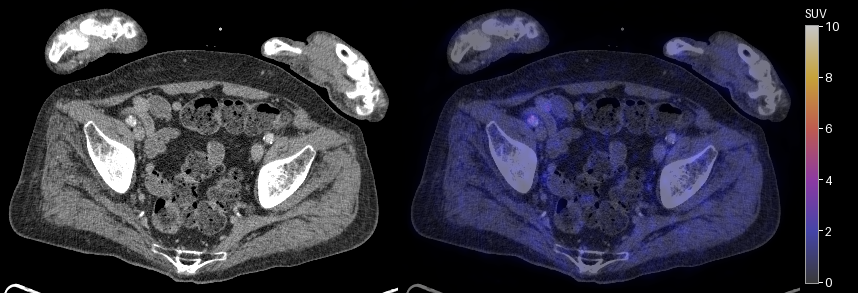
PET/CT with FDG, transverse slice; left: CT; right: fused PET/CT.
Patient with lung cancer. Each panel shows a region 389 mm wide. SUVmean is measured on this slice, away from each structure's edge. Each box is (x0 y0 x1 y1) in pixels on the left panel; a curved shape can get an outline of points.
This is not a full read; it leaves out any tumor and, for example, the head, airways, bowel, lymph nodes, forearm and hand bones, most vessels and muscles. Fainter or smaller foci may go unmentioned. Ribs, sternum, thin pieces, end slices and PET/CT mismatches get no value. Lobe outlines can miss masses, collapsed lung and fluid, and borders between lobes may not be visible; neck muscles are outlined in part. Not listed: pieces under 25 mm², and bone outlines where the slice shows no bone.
The slice passes through the pelvis.
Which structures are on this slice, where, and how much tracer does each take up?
Left external iliac artery: (263 133 273 143). Right external iliac artery: (126 116 136 126). Left external iliac vein: (251 142 264 161). Right external iliac vein: (134 125 144 140). The left gluteus maximus is at (232 221 341 261), mean SUV 1.0. The right gluteus maximus is at outline 48,174 121,224 136,230 147,241 150,252 140,254 99,233 51,220 41,203 43,182, mean SUV 0.9. Left gluteus medius (281 158 356 223): mean SUV 1.0. Right gluteus medius (46 130 83 184): mean SUV 1.0. The left gluteus minimus is at outline 329,153 339,156 330,177 302,200 286,203, mean SUV 1.0. Right gluteus minimus, outline 64,124 76,131 102,183 89,175 64,140 61,133, mean SUV 1.0. Left iliopsoas muscle (266 130 333 161): mean SUV 1.1. The right iliopsoas muscle is at (71 105 131 146), mean SUV 1.1. Left iliac bone, (258 145 314 207), mean SUV 1.1. The right pelvic bone is at (84 122 133 192), mean SUV 1.1. Sacrum, (152 244 227 272), mean SUV 0.6.